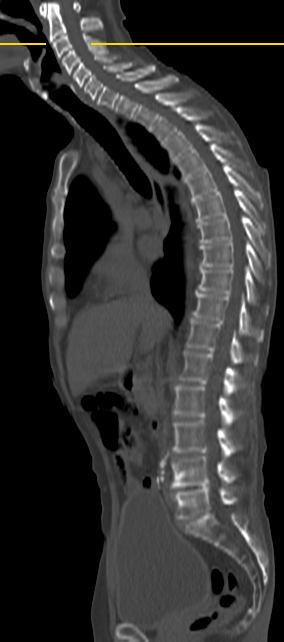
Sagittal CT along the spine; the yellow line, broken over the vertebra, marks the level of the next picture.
The slice is at C3.
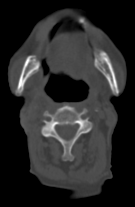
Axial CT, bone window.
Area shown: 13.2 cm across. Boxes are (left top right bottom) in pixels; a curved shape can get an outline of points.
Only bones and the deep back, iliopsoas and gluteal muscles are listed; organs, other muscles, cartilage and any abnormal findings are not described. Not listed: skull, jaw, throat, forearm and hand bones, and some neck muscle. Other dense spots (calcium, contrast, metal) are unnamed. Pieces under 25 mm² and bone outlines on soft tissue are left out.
Anatomy:
- C3 vertebra: outline 64,105 78,113 86,110 80,117 88,118 92,124 91,129 82,132 72,144 72,160 67,160 64,147 57,138 41,132 44,119 52,120 44,112 52,115